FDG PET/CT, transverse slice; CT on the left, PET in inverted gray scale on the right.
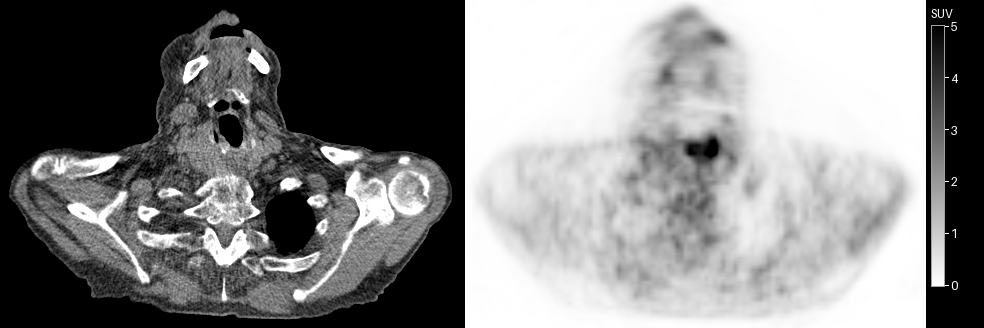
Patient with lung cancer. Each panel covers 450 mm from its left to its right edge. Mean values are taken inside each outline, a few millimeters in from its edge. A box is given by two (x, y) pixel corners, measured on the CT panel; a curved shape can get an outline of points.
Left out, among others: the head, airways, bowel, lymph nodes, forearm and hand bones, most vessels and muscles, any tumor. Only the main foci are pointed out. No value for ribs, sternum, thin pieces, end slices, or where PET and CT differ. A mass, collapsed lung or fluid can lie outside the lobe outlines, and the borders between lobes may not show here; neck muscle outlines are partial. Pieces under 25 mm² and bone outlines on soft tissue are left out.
Lower neck and top of the chest.
Outlined structures:
Upper lobe of the left lung: (267, 193)-(314, 251); mean SUV 0.4
Left lobe of the thyroid: (253, 141)-(260, 161)
Left paraspinal muscles: (230, 264)-(258, 294); mean SUV 1.0
Right paraspinal muscles: (186, 252)-(218, 294); mean SUV 1.2
Left clavicle: (321, 146)-(360, 163); mean SUV 0.7
Right clavicle: (60, 155)-(119, 177); mean SUV 0.7
Left humerus: (387, 166)-(430, 216); mean SUV 0.9
Left scapula: outline (358, 165) (365, 167) (363, 180) (376, 177) (384, 182) (394, 212) (393, 219) (375, 234) (367, 227) (359, 229) (329, 277) (303, 299) (298, 299) (297, 289) (305, 291) (314, 286) (342, 253) (346, 232) (354, 226) (358, 216) (357, 207) (345, 195) (350, 176) and (399, 158)-(411, 167); mean SUV 1.1
Right scapula: outline (113, 199) (116, 199) (106, 209) (106, 222) (134, 254) (146, 274) (143, 282) (131, 255) (118, 248) (117, 242) (113, 244) (113, 237) (103, 228) (78, 217) (67, 206) (76, 202) (96, 210) and (33, 157)-(61, 181); mean SUV 0.8
Vertebrae (parts of five levels): (207, 175)-(248, 186) and (206, 184)-(249, 208) and (207, 209)-(243, 224) and (189, 229)-(254, 266) and (242, 258)-(261, 274) and (222, 292)-(226, 300); mean SUV 2.4
Right ribs: (158, 189)-(178, 197) and (138, 207)-(158, 221) and (184, 208)-(194, 215) and (138, 232)-(193, 246)
Left ribs: (280, 179)-(301, 189) and (307, 195)-(326, 206) and (251, 207)-(258, 216) and (316, 219)-(326, 234) and (255, 233)-(266, 238) and (261, 253)-(318, 271)
An area of increased uptake lies at the level of the chest, near the midline, covering (202, 134)-(259, 175); peak above the display maximum of SUV 5. A focus of increased uptake lies at the level of the lower neck or upper chest, near the midline, next to the spine, at (230, 205)-(241, 209); SUV up to 3.4 here. Focal uptake at the level of the chest, over 4 cm in front of the spine, at (243, 32)-(258, 42): SUV up to 3.3 here. Focal uptake at the level of the lower neck or upper chest, over 4 cm in front of the spine, at (198, 68)-(206, 82): SUV up to 3.3 here. There is a focus of increased uptake at the level of the lower neck or upper chest, left of the midline, next to the left lobe of the thyroid (SUV up to 3.2 here), at (260, 153)-(268, 160). Focal uptake at the level of the lower neck or upper chest, right of the midline, at (186, 144)-(199, 158): SUV up to 3.1 here. Uptake next to a vertebra can come from degenerative change or muscle, though infection, inflammation or a tumor can look alike.